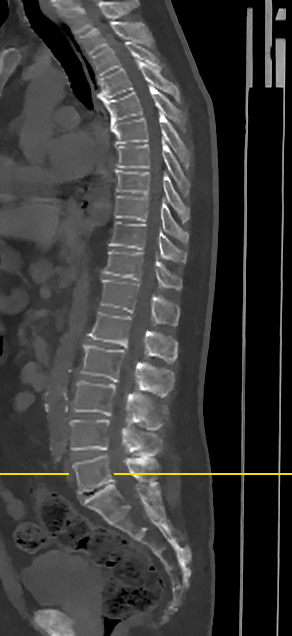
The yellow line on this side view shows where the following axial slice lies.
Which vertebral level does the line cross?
Level: L5.
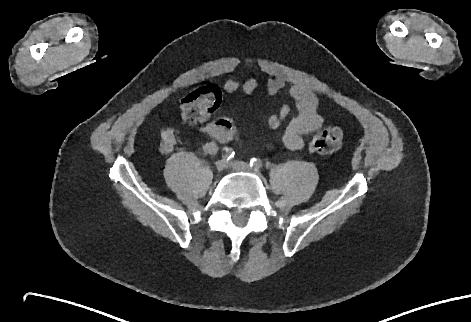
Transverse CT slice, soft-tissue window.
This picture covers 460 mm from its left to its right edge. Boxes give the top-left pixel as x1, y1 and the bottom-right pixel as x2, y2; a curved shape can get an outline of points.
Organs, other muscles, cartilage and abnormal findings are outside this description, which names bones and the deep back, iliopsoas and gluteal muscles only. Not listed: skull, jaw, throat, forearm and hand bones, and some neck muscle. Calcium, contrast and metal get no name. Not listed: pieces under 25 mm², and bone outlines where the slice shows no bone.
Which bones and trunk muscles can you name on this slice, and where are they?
Anatomy:
L5: x1=211 y1=173 x2=273 y2=214 and outline 227,213 234,229 246,227 251,216 262,227 261,232 248,232 241,239 236,260 230,257 231,239 223,232 211,229 214,222
Left iliac bone: outline 357,172 364,173 367,178 367,191 317,221 302,236 295,252 286,257 282,246 291,219 315,215 330,206
Right iliac bone: outline 118,155 124,156 135,182 151,199 186,213 190,233 187,248 179,245 160,215 108,175 108,169
Sacrum: x1=191 y1=210 x2=201 y2=223 and x1=277 y1=216 x2=282 y2=226
Left paraspinal muscles: x1=241 y1=236 x2=281 y2=278
Right paraspinal muscles: x1=192 y1=230 x2=229 y2=273
Left gluteus medius: outline 350,202 357,202 358,209 349,220 325,237 304,244 307,234 319,222
Right gluteus medius: outline 118,187 129,191 154,211 168,228 169,237 159,235 125,207 116,193
Left psoas muscle: x1=270 y1=162 x2=314 y2=206
Left iliopsoas muscle: x1=304 y1=201 x2=323 y2=213
Right psoas muscle: x1=165 y1=153 x2=211 y2=201
Right iliacus muscle: x1=142 y1=182 x2=174 y2=204